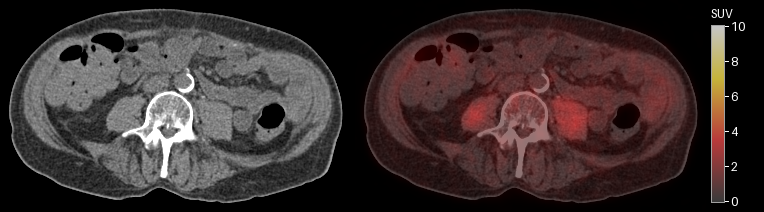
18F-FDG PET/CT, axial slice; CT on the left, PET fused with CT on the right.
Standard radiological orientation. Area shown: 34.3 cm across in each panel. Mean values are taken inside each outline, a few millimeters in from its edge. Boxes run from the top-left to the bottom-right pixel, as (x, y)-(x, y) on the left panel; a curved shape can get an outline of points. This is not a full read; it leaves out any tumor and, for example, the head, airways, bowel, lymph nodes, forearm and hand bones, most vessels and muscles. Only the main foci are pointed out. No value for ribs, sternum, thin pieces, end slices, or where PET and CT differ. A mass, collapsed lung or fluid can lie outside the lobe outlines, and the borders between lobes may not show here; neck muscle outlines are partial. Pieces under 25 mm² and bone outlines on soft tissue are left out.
Abdomen.
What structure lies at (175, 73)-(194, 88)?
Aorta, SUVmean 1.2.
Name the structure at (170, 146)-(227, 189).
Left deep back muscles, SUVmean 0.8.
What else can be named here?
Left psoas: (199, 99)-(230, 138); SUVmean 2.8
Vertebra: outline (170, 91) (180, 94) (189, 103) (192, 109) (190, 132) (195, 138) (170, 143) (166, 176) (161, 176) (164, 164) (162, 140) (155, 135) (145, 142) (137, 133) (122, 134) (140, 128) (151, 100); SUVmean 1.4
Inferior vena cava: (144, 76)-(167, 92); SUVmean 1.2
Right deep back muscles: (105, 142)-(160, 185); SUVmean 0.8
Right psoas: (107, 96)-(143, 130); SUVmean 2.3